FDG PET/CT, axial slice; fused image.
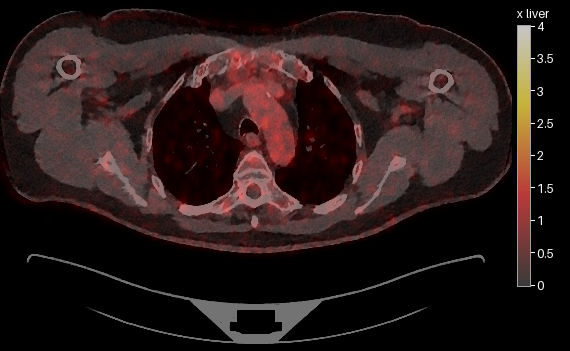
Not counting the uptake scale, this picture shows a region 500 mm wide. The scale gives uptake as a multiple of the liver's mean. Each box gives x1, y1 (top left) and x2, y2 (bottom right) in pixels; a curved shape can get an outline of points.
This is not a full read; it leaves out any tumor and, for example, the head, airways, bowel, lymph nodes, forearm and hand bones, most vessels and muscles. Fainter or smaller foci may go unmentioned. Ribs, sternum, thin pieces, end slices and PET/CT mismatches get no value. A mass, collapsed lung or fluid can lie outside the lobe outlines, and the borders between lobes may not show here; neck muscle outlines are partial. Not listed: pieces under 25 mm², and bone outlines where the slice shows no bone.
Chest.
Structures:
Lower lobe of the left lung: x1=276 y1=165 x2=343 y2=204; about 0.2 x liver
Lower lobe of the right lung: x1=172 y1=176 x2=232 y2=204; about 0.2 x liver
Upper lobe of the left lung: x1=292 y1=79 x2=355 y2=180; about 0.3 x liver
Upper lobe of the right lung: x1=152 y1=76 x2=241 y2=192; about 0.2 x liver
Aorta: x1=244 y1=90 x2=295 y2=166; about 1.0 x liver
Left paraspinal muscles: x1=260 y1=206 x2=288 y2=225; about 0.4 x liver
Right paraspinal muscles: x1=221 y1=206 x2=248 y2=225; about 0.2 x liver
Left humerus: x1=430 y1=69 x2=453 y2=92; about 0.4 x liver
Right humerus: x1=57 y1=55 x2=80 y2=78; about 0.3 x liver
Left scapula: outline 398,156 406,159 406,164 401,169 391,172 377,197 361,212 356,212 378,192 391,161
Right scapula: outline 106,153 114,158 126,183 145,203 136,203 126,187 121,184 123,181 114,173 103,169 100,159
Sternum: x1=232 y1=47 x2=282 y2=70
Vertebrae (parts of two levels): x1=235 y1=153 x2=269 y2=175 and outline 245,178 266,179 266,190 283,199 289,209 282,212 271,203 257,207 238,203 219,213 222,204 239,192 239,181 and x1=252 y1=217 x2=257 y2=226; about 0.9 x liver
Right ribs: x1=191 y1=49 x2=232 y2=87 and x1=164 y1=76 x2=183 y2=101 and x1=146 y1=128 x2=151 y2=150 and x1=152 y1=176 x2=165 y2=196 and outline 233,184 234,193 223,202 218,212 186,215 178,210 181,205 200,206 213,202 227,193
Left ribs: x1=280 y1=53 x2=312 y2=81 and x1=324 y1=77 x2=340 y2=98 and x1=354 y1=125 x2=360 y2=145 and x1=354 y1=160 x2=362 y2=182 and x1=272 y1=182 x2=303 y2=208 and x1=312 y1=194 x2=347 y2=213